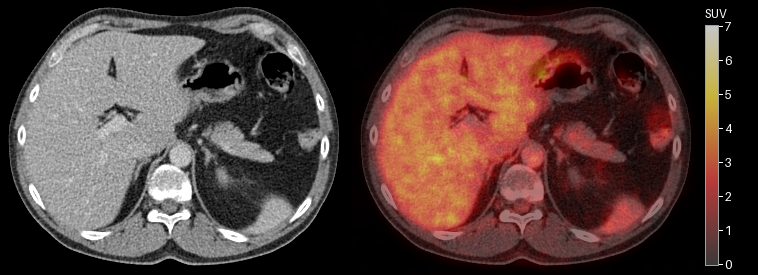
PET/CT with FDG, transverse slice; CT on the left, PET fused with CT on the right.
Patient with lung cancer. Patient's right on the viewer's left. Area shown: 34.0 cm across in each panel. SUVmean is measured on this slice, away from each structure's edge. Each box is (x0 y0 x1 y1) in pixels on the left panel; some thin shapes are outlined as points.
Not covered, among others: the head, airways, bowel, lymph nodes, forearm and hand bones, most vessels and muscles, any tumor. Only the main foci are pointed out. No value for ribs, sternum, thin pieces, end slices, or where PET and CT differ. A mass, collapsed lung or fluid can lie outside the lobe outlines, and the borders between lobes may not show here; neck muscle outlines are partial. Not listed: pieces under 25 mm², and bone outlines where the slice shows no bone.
Abdominal level.
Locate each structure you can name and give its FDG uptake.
[{"structure": "left adrenal gland", "location": "(201 147 214 164)"}, {"structure": "right adrenal gland", "location": "(135 159 149 178)"}, {"structure": "left kidney", "location": "(219 171 224 181)"}, {"structure": "liver", "location": "(25 30 204 229)", "uptake": "SUVmean about 3.2"}, {"structure": "pancreas", "location": "(205 122 272 161)", "uptake": "SUVmean about 1.6"}, {"structure": "spleen", "location": "(245 195 292 234)", "uptake": "SUVmean about 2.0"}, {"structure": "stomach", "location": "(181 61 244 104)", "uptake": "SUVmean about 0.9"}, {"structure": "aorta", "location": "(169 144 191 166)", "uptake": "SUVmean about 2.4"}, {"structure": "inferior vena cava", "location": "(132 142 154 158)", "uptake": "SUVmean about 2.3"}, {"structure": "portal and splenic vein", "location": "(98 113 128 137) and (222 145 234 154)", "uptake": "SUVmean about 2.1"}, {"structure": "left deep back muscles", "location": "(175 221 232 254)", "uptake": "SUVmean about 0.8"}, {"structure": "right deep back muscles", "location": "(105 221 164 251)", "uptake": "SUVmean about 0.8"}, {"structure": "vertebra", "location": "(149 182 191 201) and (150 213 189 229)"}, {"structure": "right ribs", "location": "(30 85 38 101) and (18 127 24 144) and (30 185 44 209) and (82 232 109 238)"}, {"structure": "left ribs", "location": "(289 47 305 64) and (316 95 323 110) and (321 138 328 158) and (290 199 309 221) and (218 228 244 241)"}]